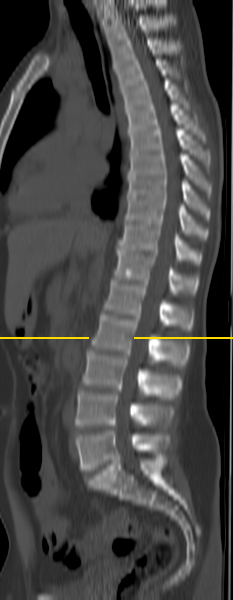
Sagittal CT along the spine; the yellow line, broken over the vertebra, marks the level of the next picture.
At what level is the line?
The slice is at L2.
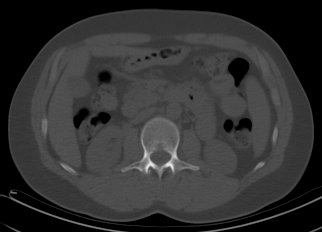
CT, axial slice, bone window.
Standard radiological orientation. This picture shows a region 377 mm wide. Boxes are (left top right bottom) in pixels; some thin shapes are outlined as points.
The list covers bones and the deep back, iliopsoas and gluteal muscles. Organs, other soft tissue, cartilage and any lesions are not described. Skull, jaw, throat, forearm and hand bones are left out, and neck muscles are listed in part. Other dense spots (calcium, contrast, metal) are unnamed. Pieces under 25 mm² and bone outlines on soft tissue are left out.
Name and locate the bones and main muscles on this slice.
| Structure | Location |
|---|---|
| L2 | outline 155,118 163,118 174,124 178,132 175,151 177,158 198,169 183,168 174,172 167,166 159,178 157,171 151,166 145,173 134,167 122,171 143,157 141,133 144,126 |
| left rib 11 | (273 128 277 142) |
| left rib 12 | (254 162 263 170) |
| right rib 11 | (42 120 46 134) |
| right rib 12 | (60 164 75 173) |
| left paraspinal muscles | (164 171 233 209) |
| right paraspinal muscles | (84 173 155 208) |
| left psoas muscle | (181 131 198 158) |
| right psoas muscle | (124 131 138 159) |